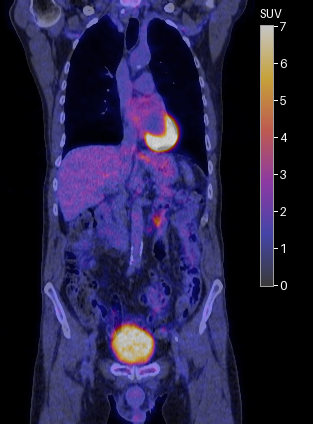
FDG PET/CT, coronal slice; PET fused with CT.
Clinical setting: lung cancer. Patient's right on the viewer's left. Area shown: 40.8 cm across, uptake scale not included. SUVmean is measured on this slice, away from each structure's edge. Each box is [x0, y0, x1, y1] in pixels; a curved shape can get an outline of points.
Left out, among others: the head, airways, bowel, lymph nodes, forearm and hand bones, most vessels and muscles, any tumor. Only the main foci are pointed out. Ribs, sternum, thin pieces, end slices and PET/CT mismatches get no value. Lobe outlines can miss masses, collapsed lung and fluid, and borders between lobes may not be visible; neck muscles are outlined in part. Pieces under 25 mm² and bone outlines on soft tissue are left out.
The plane lies in the middle of the trunk.
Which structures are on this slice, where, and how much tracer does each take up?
| Structure | Location | Uptake |
|---|---|---|
| urinary bladder | [112, 328, 153, 365] | peak above SUV 7, the top of the scale |
| liver | [57, 144, 131, 220] | SUVmean 2.1 |
| left lower lobe | [159, 126, 207, 172] | SUVmean 0.4 |
| right lower lobe | [63, 126, 122, 155] | SUVmean 0.2 |
| right middle lobe | [65, 92, 120, 134] | SUVmean 0.4 |
| left upper lobe | [147, 19, 203, 127] | SUVmean 0.4 |
| right upper lobe | [65, 17, 122, 95] | SUVmean 0.3 |
| pancreas | [156, 184, 174, 196] | SUVmean 2.2 |
| spleen | [181, 159, 194, 187] | - |
| stomach | [142, 154, 177, 185] | SUVmean 2.3 |
| myocardium | outline 164,120 168,120 176,129 178,135 176,142 162,147 150,145 145,140 147,133 153,141 167,141 170,138 171,131 | above SUV 7, the top of the scale |
| left atrium | [126, 99, 161, 132] | SUVmean 2.1 |
| right atrium | [123, 124, 137, 136] | SUVmean 1.5 |
| left ventricle | [148, 120, 170, 140] | SUVmean 3.9 |
| aorta | [131, 201, 142, 260] and [131, 49, 150, 70] | SUVmean 1.6 |
| left femoral artery | [182, 358, 188, 374] | - |
| left external iliac artery | [171, 330, 178, 340] | - |
| left common iliac artery | [136, 263, 139, 267] | - |
| right common iliac artery | [126, 263, 135, 275] | - |
| right femoral artery | [81, 360, 86, 376] | - |
| right external iliac artery | [89, 330, 97, 340] | - |
| left external iliac or femoral vein | [171, 336, 182, 372] | - |
| right external iliac or femoral vein | [86, 340, 95, 372] | - |
| inferior vena cava | [112, 180, 127, 252] and [119, 133, 136, 158] | SUVmean 2.1 |
| portal and splenic vein | [107, 189, 111, 190] and [153, 186, 156, 188] | - |
| pulmonary artery | [131, 73, 154, 93] | SUVmean 1.6 |
| left gluteus minimus | [211, 302, 219, 318] and [211, 325, 213, 329] | - |
| right gluteus minimus | [49, 308, 55, 333] | - |
| left iliopsoas | [178, 300, 206, 367] | SUVmean 1.0 |
| right iliopsoas | [61, 311, 89, 370] | SUVmean 0.9 |
| left ilium | outline 217,278 221,283 221,288 212,300 205,327 202,333 199,333 199,323 202,320 204,306 211,287 | SUVmean 1.2 |
| left pubic bone | [135, 362, 159, 380] | SUVmean 1.9 |
| right ilium | outline 48,281 50,281 64,313 65,322 68,326 68,337 63,335 62,325 57,318 53,302 44,290 | SUVmean 1.3 |
| right pubic bone | [110, 362, 133, 380] | SUVmean 1.7 |
| left clavicle | [165, 4, 173, 12] | - |
| right clavicle | [83, 6, 92, 14] | - |
| left humerus | [206, 0, 213, 7] | - |
| right humerus | [30, 0, 60, 25] | SUVmean 0.4 |
| vertebra | [120, 0, 139, 7] | - |
| right ribs | [86, 19, 97, 27] and [73, 39, 78, 48] and [65, 62, 68, 72] and [62, 81, 65, 89] and [60, 96, 64, 104] and [60, 113, 64, 123] and [60, 133, 64, 145] and [55, 156, 60, 164] and [52, 178, 56, 188] and [53, 203, 56, 213] | - |
| left ribs | [165, 21, 176, 27] and [183, 38, 189, 46] and [193, 56, 198, 67] and [199, 77, 203, 87] and [202, 96, 205, 106] and [204, 114, 207, 125] and [204, 135, 209, 149] and [208, 161, 211, 172] and [208, 184, 211, 196] and [202, 214, 206, 220] | - |
There is increased uptake outside the named organs at [154, 218, 158, 224] (peak SUV 5.0 in this picture).